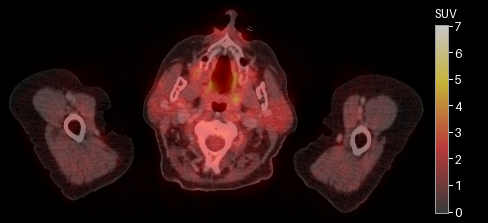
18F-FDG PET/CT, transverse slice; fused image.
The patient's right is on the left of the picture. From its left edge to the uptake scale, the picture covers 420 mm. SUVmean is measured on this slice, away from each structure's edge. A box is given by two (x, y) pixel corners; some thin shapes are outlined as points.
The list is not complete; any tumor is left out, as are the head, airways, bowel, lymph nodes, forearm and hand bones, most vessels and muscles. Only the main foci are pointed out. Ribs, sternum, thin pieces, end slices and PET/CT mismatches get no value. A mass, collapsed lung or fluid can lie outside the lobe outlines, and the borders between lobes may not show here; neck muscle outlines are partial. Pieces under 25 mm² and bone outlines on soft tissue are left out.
Level of the upper cervical spine.
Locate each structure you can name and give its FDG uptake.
Left humerus, (350, 125)-(370, 155), SUVmean about 0.7. Right humerus, (64, 113)-(85, 142), SUVmean about 0.9. The cervical vertebrae (parts of two levels) are at (195, 120)-(205, 130) and (195, 120)-(233, 172) and (227, 122)-(236, 136).